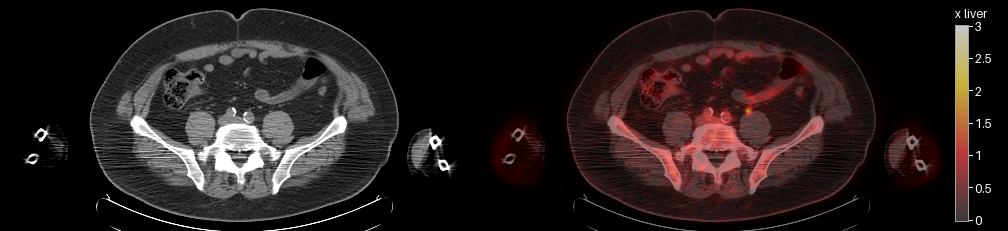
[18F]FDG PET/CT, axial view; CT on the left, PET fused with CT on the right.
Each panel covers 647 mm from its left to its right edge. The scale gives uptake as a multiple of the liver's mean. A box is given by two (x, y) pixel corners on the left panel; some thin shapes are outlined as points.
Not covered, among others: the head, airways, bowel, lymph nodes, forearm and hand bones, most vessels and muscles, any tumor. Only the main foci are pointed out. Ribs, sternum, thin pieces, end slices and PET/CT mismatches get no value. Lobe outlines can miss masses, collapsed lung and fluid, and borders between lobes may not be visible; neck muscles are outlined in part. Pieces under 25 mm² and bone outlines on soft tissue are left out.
Pelvis.
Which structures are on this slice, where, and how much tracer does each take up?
The left common iliac artery is at (243, 112)-(253, 122). Right common iliac artery at (226, 107)-(235, 117). Left common iliac vein: (230, 117)-(241, 122). The right common iliac vein is at (218, 115)-(228, 125). Left deep back muscles (246, 171)-(270, 196): mean uptake 0.4 times the liver's. Right deep back muscles (206, 169)-(235, 196): mean uptake 0.3 times the liver's. Left gluteus maximus at (298, 175)-(315, 182). Right gluteus maximus: (165, 176)-(187, 185). The left gluteus medius is at (292, 135)-(343, 175), mean uptake 0.3 times the liver's. Right gluteus medius, (134, 137)-(185, 174), mean uptake 0.3 times the liver's. Left psoas (262, 112)-(291, 142): mean uptake 0.3 times the liver's. Left iliacus: (292, 139)-(308, 147). The right psoas is at (186, 113)-(214, 143), mean uptake 0.4 times the liver's. The right iliacus is at (161, 135)-(183, 146). Left ilium outline (336, 118) (344, 119) (346, 124) (343, 131) (299, 155) (289, 168) (289, 176) (275, 192) (273, 175) (286, 151) (312, 143): mean uptake 0.8 times the liver's. Right ilium, outline (135, 116) (141, 118) (168, 144) (193, 153) (194, 160) (203, 176) (201, 189) (188, 175) (185, 163) (176, 153) (135, 131) (131, 125), mean uptake 0.9 times the liver's. Sacrum: (272, 151)-(279, 159) and (199, 153)-(205, 160). Vertebra (204, 124)-(274, 183): mean uptake 0.9 times the liver's.